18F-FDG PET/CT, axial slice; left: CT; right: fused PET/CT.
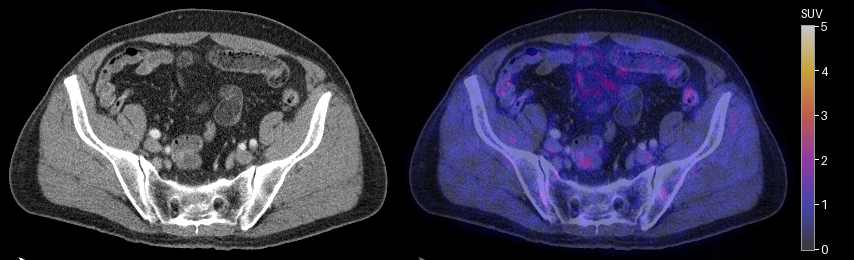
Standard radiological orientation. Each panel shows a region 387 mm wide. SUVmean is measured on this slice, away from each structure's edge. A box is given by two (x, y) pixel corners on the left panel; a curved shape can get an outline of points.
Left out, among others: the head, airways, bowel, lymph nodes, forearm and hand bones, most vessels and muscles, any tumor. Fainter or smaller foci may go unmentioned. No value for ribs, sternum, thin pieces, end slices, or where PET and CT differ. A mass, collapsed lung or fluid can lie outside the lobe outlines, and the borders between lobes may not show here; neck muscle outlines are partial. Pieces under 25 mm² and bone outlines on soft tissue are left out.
Pelvis.
Anatomy and uptake:
- Left iliac artery: (250, 139)-(256, 147)
- Right iliac artery: (150, 130)-(159, 138)
- Left iliac vein: (236, 150)-(253, 162)
- Right iliac vein: (145, 139)-(159, 152)
- Left paraspinal muscles: (205, 225)-(229, 235)
- Right paraspinal muscles: (163, 224)-(190, 233)
- Left gluteus maximus: outline (350, 182) (358, 184) (358, 195) (349, 206) (276, 232) (264, 235) (254, 232) (280, 208) (336, 190); mean SUV 0.6
- Right gluteus maximus: outline (40, 167) (47, 167) (60, 176) (107, 194) (132, 210) (141, 226) (133, 229) (109, 216) (51, 198) (40, 181); mean SUV 0.7
- Left gluteus medius: outline (344, 113) (350, 114) (355, 125) (358, 154) (355, 170) (309, 192) (277, 201) (277, 194) (288, 179) (333, 144); mean SUV 0.8
- Right gluteus medius: outline (48, 108) (55, 110) (67, 141) (115, 176) (118, 184) (115, 189) (97, 186) (87, 179) (54, 169) (43, 161) (40, 123); mean SUV 0.7
- Left gluteus minimus: outline (331, 100) (341, 105) (335, 138) (321, 155) (300, 164) (300, 160) (312, 153) (322, 138) (325, 113); mean SUV 1.1
- Right gluteus minimus: outline (62, 93) (69, 100) (73, 127) (99, 158) (71, 144) (63, 133) (59, 110); mean SUV 0.9
- Left iliopsoas muscle: (259, 88)-(321, 159); mean SUV 0.7
- Right iliopsoas muscle: (85, 97)-(146, 149); mean SUV 0.8
- Left iliac bone: outline (325, 93) (330, 93) (330, 96) (324, 113) (323, 133) (315, 149) (293, 163) (269, 206) (252, 226) (242, 229) (240, 220) (247, 212) (257, 168) (289, 156) (304, 141) (320, 97); mean SUV 0.9
- Right iliac bone: outline (70, 76) (75, 76) (78, 83) (93, 132) (117, 150) (129, 151) (138, 157) (149, 218) (142, 216) (131, 203) (113, 163) (77, 132) (70, 93) (65, 86) (65, 79); mean SUV 0.9
- Sacrum: (142, 160)-(252, 232); mean SUV 0.8